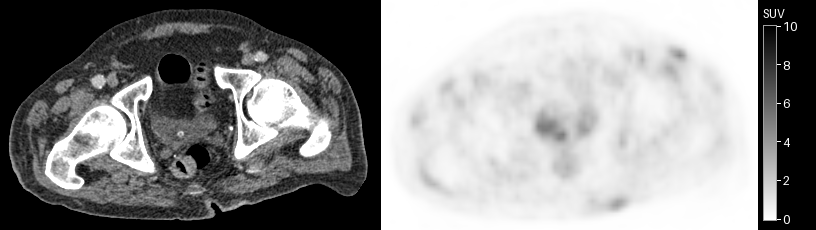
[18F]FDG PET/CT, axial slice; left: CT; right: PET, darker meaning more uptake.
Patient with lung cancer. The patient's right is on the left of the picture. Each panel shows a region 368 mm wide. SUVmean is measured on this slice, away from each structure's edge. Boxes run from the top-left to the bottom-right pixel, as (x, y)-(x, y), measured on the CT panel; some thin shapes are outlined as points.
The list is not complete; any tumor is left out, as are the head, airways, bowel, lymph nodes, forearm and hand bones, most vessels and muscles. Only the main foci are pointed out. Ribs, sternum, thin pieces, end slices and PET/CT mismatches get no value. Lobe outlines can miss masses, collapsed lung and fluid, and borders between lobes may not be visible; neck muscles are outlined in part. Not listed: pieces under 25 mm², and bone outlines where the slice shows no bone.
Pelvic level.
| Structure | Location | Uptake |
|---|---|---|
| urinary bladder | (150, 109)-(216, 140) | peak SUV 5.1 in this picture |
| left femoral artery | (254, 51)-(267, 62) | - |
| right femoral artery | (91, 74)-(104, 87) | - |
| left femoral vein | (242, 54)-(253, 65) | - |
| right femoral vein | (107, 74)-(118, 87) | - |
| left gluteus maximus | outline (339, 148) (347, 156) (343, 167) (326, 172) (293, 173) (272, 184) (244, 192) (225, 192) (222, 188) (225, 180) (253, 166) (279, 159) (320, 159) | SUVmean 0.9 |
| right gluteus maximus | (79, 182)-(173, 207) | SUVmean 0.9 |
| left iliopsoas | (273, 57)-(300, 78) | SUVmean 2.4 |
| right iliopsoas | (70, 89)-(93, 110) | SUVmean 1.6 |
| left hip bone around the acetabulum | outline (214, 66) (249, 69) (260, 76) (244, 94) (241, 107) (248, 119) (252, 120) (252, 117) (277, 133) (243, 158) (234, 155) (238, 144) (236, 103) (231, 91) (217, 84) | SUVmean 1.3 |
| right acetabulum, superior pubic ramus and ischium | (111, 76)-(153, 172) | SUVmean 1.2 |
| left femur | (248, 78)-(331, 156) | SUVmean 0.6 |
| right femur | (45, 105)-(126, 189) | SUVmean 0.6 |
Increased uptake in or close to the urinary bladder lies at (157, 122)-(173, 132) and (175, 133)-(183, 139); brightest of these: peak SUV 5.1 in this picture.